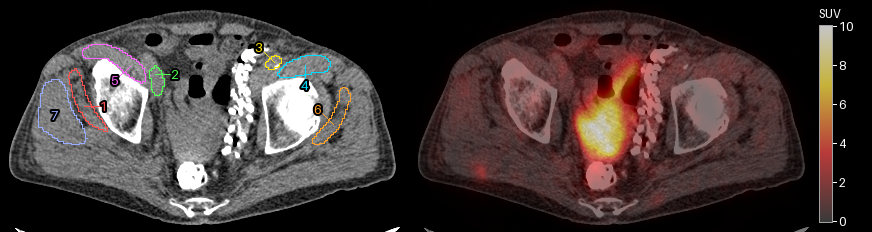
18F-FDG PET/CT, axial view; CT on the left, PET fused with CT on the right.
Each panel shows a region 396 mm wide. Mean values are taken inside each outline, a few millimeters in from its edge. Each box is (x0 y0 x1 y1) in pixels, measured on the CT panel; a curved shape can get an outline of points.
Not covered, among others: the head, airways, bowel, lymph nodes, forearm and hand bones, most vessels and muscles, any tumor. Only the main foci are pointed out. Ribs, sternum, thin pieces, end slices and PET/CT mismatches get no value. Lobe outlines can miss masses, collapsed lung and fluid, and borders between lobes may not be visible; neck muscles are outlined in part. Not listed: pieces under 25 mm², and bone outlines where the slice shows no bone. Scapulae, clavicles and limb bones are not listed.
Pelvis.
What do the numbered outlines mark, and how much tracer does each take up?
1: right gluteus minimus, SUVmean 0.8
2: right iliac vein, SUVmean 1.3
3: left iliac artery
4: left iliopsoas, SUVmean 1.2
5: right iliopsoas, SUVmean 1.0
6: left gluteus minimus, SUVmean 0.6
7: right gluteus medius, SUVmean 0.9
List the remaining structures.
Right iliac artery: (142 55 154 71)
Left iliac vein: (249 65 268 94); SUVmean 1.4
Left gluteus maximus: outline 371,147 375,160 362,174 302,184 247,206 235,201 255,182 289,165 356,155; SUVmean 0.6
Right gluteus maximus: outline 38,128 63,145 99,150 113,156 147,178 164,196 167,208 99,181 46,171 34,157; SUVmean 0.7
Left gluteus medius: (323 96 371 157); SUVmean 0.7
Left hip bone: (262 78 319 154); SUVmean 0.7
Right hip bone: (92 59 147 143); SUVmean 1.1
Sacrum: (169 198 227 215); SUVmean 0.7
There is increased uptake at (166 62 229 158) and (220 112 224 119) (highest among them: peak above SUV 10, the top of the scale).